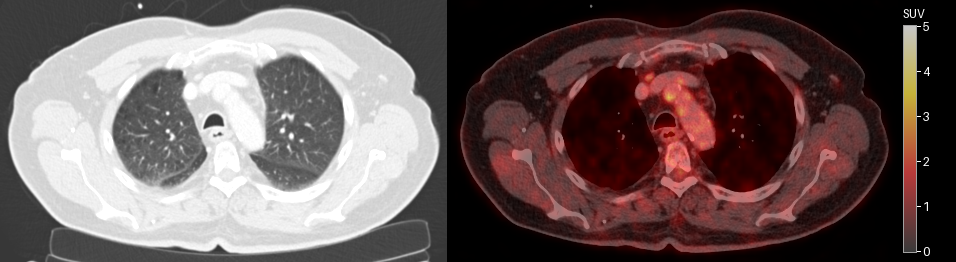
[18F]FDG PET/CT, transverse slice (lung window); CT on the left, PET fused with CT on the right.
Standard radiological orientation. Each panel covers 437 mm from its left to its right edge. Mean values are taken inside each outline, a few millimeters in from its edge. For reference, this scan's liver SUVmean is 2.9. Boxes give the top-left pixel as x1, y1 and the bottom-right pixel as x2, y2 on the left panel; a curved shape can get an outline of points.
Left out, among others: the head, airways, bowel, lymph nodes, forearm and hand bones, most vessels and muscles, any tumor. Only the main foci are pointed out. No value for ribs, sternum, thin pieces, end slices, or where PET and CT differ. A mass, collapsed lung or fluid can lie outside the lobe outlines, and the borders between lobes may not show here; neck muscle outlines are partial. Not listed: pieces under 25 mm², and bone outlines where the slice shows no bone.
Chest.
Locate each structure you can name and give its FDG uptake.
[{"structure": "left lower lobe", "location": "x1=249 y1=153 x2=322 y2=191", "uptake": "SUVmean about 0.6, well below the liver"}, {"structure": "right lower lobe", "location": "outline 203,158 205,158 196,171 182,183 173,187 155,186 163,179 182,172 195,161"}, {"structure": "left upper lobe", "location": "x1=252 y1=55 x2=344 y2=172", "uptake": "SUVmean about 0.5, well below the liver"}, {"structure": "right upper lobe", "location": "x1=112 y1=68 x2=207 y2=186", "uptake": "SUVmean about 0.5, well below the liver"}, {"structure": "aorta", "location": "x1=229 y1=102 x2=262 y2=149", "uptake": "SUVmean about 1.7, below the liver"}, {"structure": "left deep back muscles", "location": "x1=232 y1=188 x2=265 y2=214", "uptake": "SUVmean about 0.8"}, {"structure": "right deep back muscles", "location": "x1=189 y1=188 x2=224 y2=214", "uptake": "SUVmean about 0.9"}, {"structure": "left scapula", "location": "outline 374,149 383,151 385,155 370,164 363,183 342,205 340,213 343,218 316,217 307,226 305,220 310,214 330,212 350,194 363,178 369,154"}, {"structure": "right scapula", "location": "outline 73,149 80,153 89,184 109,205 130,214 136,227 126,216 102,218 97,214 102,208 98,196 86,184 79,166 61,155 62,151", "uptake": "SUVmean about 0.7"}, {"structure": "sternum", "location": "x1=188 y1=40 x2=257 y2=61"}, {"structure": "vertebra", "location": "x1=214 y1=142 x2=239 y2=172 and x1=209 y1=178 x2=244 y2=195", "uptake": "SUVmean about 1.6"}, {"structure": "right ribs", "location": "x1=166 y1=58 x2=171 y2=67 and x1=118 y1=78 x2=134 y2=98 and x1=105 y1=132 x2=111 y2=152 and x1=115 y1=170 x2=137 y2=191 and x1=165 y1=195 x2=182 y2=200"}, {"structure": "left ribs", "location": "x1=302 y1=52 x2=324 y2=71 and x1=343 y1=95 x2=351 y2=123 and x1=337 y1=142 x2=350 y2=169 and x1=256 y1=182 x2=328 y2=201"}]